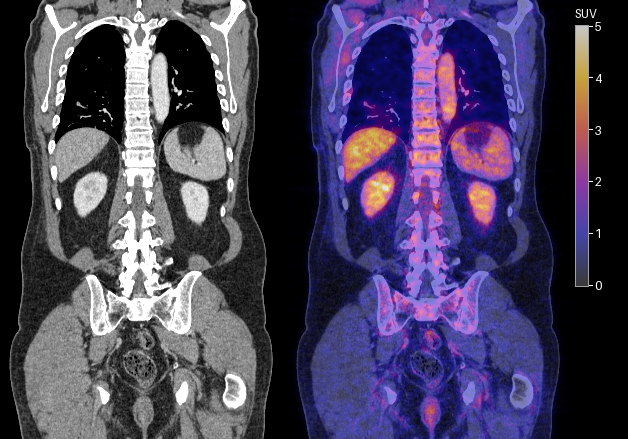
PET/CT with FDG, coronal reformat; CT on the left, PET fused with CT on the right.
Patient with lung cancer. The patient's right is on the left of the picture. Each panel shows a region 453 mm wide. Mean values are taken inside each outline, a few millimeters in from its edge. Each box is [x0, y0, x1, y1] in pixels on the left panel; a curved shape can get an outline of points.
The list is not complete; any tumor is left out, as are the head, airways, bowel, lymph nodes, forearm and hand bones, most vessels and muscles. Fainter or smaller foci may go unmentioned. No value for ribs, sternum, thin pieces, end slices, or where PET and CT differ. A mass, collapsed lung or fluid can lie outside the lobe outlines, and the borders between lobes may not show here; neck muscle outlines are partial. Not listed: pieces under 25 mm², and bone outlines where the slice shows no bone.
The plane lies in the back part of the trunk.
| Structure | Location | Uptake |
|---|---|---|
| left kidney | [181, 180, 208, 224] | SUVmean 3.2 |
| right kidney | [73, 171, 107, 215] | SUVmean 3.6 |
| liver | [56, 127, 108, 181] | SUVmean 3.5 |
| left lower lobe | [160, 56, 223, 138] | SUVmean 1.0 |
| right lower lobe | [54, 64, 124, 142] | SUVmean 0.9 |
| left upper lobe | [156, 19, 216, 87] | SUVmean 0.8 |
| right upper lobe | [65, 23, 124, 88] | SUVmean 0.7 |
| spleen | [163, 127, 225, 179] | SUVmean 2.5 |
| aorta | [150, 52, 169, 123] | SUVmean 2.7 |
| left deep back muscles | [141, 0, 161, 16] | SUVmean 1.4 |
| right deep back muscles | [116, 0, 134, 18] | SUVmean 1.6 |
| left gluteus maximus | [206, 312, 253, 376] and [201, 416, 234, 438] | SUVmean 0.7 |
| right gluteus maximus | [30, 303, 91, 438] | SUVmean 0.7 |
| left gluteus medius | [193, 279, 223, 329] | SUVmean 0.7 |
| right gluteus medius | [70, 280, 89, 318] | SUVmean 0.7 |
| left psoas | [154, 186, 173, 241] | SUVmean 0.9 |
| right psoas | [113, 185, 122, 218] | - |
| left ilium | [171, 270, 201, 332] | SUVmean 1.5 |
| left ischium | [176, 380, 187, 404] | SUVmean 1.0 |
| left hip bone | [174, 363, 177, 368] | - |
| right ilium | [85, 274, 107, 334] | SUVmean 1.6 |
| right ischium | [97, 386, 108, 404] | - |
| sacrum | [105, 287, 175, 331] | SUVmean 1.6 |
| left femur | [223, 373, 245, 407] | SUVmean 0.5 |
| left scapula | outline 231,0 241,0 244,3 244,7 237,14 226,33 228,75 235,102 235,110 232,113 229,110 230,89 227,78 226,42 223,34 210,25 211,21 220,24 227,17 231,9 | SUVmean 0.8 |
| right scapula | outline 47,4 51,6 61,27 70,26 73,23 74,25 58,37 53,47 47,106 45,110 42,110 41,105 49,85 51,52 56,38 56,31 45,10 | SUVmean 0.9 |
| vertebrae (parts of 17 levels) | [136, 0, 140, 6] and [134, 11, 145, 20] and [120, 17, 136, 30] and [141, 19, 156, 29] and [129, 32, 148, 51] and [127, 52, 147, 67] and [126, 68, 147, 82] and [125, 84, 147, 97] and [125, 99, 148, 113] and [125, 114, 151, 129] and [125, 130, 153, 146] and [125, 149, 154, 166] and [125, 169, 153, 186] and [145, 190, 151, 202] and [126, 192, 131, 202] and [120, 212, 133, 238] and [143, 212, 154, 226] and outline 127,230 128,236 135,240 137,244 143,238 145,231 149,232 152,239 159,238 161,243 152,246 150,244 147,245 147,259 138,245 131,263 129,250 126,246 124,248 113,246 116,240 124,238 and outline 152,251 155,255 155,261 160,265 169,257 171,257 172,261 159,269 152,267 148,278 141,268 141,262 147,263 and [121, 252, 137, 279] and [118, 272, 133, 290] and [145, 274, 171, 289] | SUVmean 2.4 |
| right ribs | outline 105,17 115,17 118,21 118,25 108,22 99,22 75,38 77,32 82,27 99,19 104,19 and [123, 34, 128, 42] and [65, 47, 72, 58] and [126, 48, 129, 56] and [59, 66, 65, 76] and [56, 81, 64, 91] and [56, 94, 62, 105] and [52, 115, 58, 126] and [48, 141, 53, 153] and [51, 167, 55, 179] and [56, 199, 59, 209] | - |
| left ribs | [174, 11, 183, 16] and [158, 18, 165, 25] and [149, 34, 155, 44] and [201, 36, 210, 45] and [149, 51, 150, 57] and [211, 54, 218, 63] and [215, 71, 222, 80] and [217, 85, 224, 95] and [221, 99, 227, 110] and [223, 119, 228, 131] and [227, 148, 232, 161] and [228, 179, 232, 190] and [221, 208, 224, 215] | - |